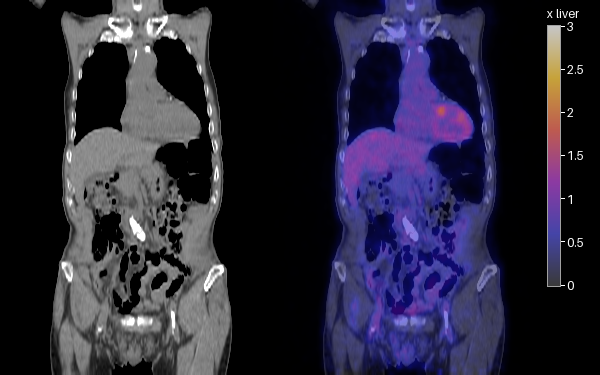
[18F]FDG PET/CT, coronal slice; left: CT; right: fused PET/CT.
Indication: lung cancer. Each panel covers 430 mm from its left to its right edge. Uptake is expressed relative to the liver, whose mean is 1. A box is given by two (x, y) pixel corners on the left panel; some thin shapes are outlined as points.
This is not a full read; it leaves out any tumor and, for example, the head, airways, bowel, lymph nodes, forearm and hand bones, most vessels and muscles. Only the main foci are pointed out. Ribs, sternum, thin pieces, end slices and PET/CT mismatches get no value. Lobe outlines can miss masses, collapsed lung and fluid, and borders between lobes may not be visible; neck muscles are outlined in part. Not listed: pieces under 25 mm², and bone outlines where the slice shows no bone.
The plane lies in the front part of the trunk.
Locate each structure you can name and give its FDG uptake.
On this slice:
Gallbladder: (86, 172)-(102, 183)
Liver: (70, 128)-(159, 205); here 1.0 times the whole liver's mean
Right middle lobe: (75, 94)-(124, 140); mean uptake 0.2 times the liver's
Left upper lobe: (154, 37)-(210, 143); mean uptake 0.2 times the liver's
Right upper lobe: (77, 44)-(127, 96); mean uptake 0.2 times the liver's
Pancreas: (117, 172)-(138, 193) and (147, 162)-(162, 183); mean uptake 0.7 times the liver's
Stomach: (150, 181)-(165, 196)
Myocardium: outline (163, 100) (179, 100) (189, 109) (193, 109) (200, 122) (200, 130) (196, 136) (192, 137) (192, 140) (163, 140) (153, 121) (155, 116) (161, 115) (159, 106); mean uptake 1.1 times the liver's
Right atrium: (119, 100)-(145, 133); mean uptake 0.8 times the liver's
Left ventricle: (163, 106)-(195, 136) and (155, 109)-(160, 115); mean uptake 1.0 times the liver's
Right ventricle: (138, 119)-(162, 140); mean uptake 0.8 times the liver's
Aorta: (129, 50)-(156, 115) and (130, 216)-(144, 236); mean uptake 0.8 times the liver's
Left external iliac or femoral artery: (171, 303)-(178, 333)
Right external iliac or femoral artery: (96, 303)-(107, 333)
Left external iliac or femoral vein: (168, 312)-(171, 330)
Right femoral vein: (103, 316)-(106, 327)
Pulmonary artery: (147, 78)-(164, 99); mean uptake 0.8 times the liver's
Left gluteus medius: (218, 294)-(223, 305)
Left gluteus minimus: (210, 278)-(220, 302)
Left iliopsoas: (177, 278)-(205, 333); mean uptake 0.3 times the liver's
Right iliopsoas: (72, 278)-(99, 330); mean uptake 0.5 times the liver's
Left ilium: (204, 266)-(223, 290); mean uptake 0.3 times the liver's
Left pubic bone near the pubic tubercle: (137, 316)-(151, 327)
Right ilium: (62, 262)-(72, 280); mean uptake 0.2 times the liver's
Right pubic bone near the pubic tubercle: (122, 316)-(133, 324)
Left clavicle: (147, 16)-(166, 36); mean uptake 0.4 times the liver's
Right clavicle: (108, 19)-(131, 36); mean uptake 0.5 times the liver's
Sternum: (129, 31)-(132, 36)
Right ribs: (89, 50)-(92, 55) and (79, 72)-(81, 77) and (73, 91)-(76, 99) and (72, 112)-(75, 121) and (71, 128)-(74, 140) and (67, 150)-(70, 161) and (67, 181)-(72, 190) and (67, 197)-(69, 202)
Left ribs: (186, 47)-(190, 52) and (196, 66)-(200, 74) and (204, 84)-(207, 96) and (207, 106)-(211, 115) and (209, 122)-(213, 133) and (212, 141)-(217, 152) and (214, 166)-(217, 180) and (213, 191)-(217, 202)